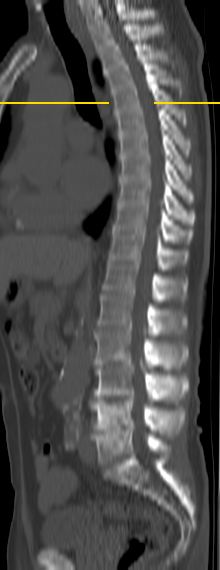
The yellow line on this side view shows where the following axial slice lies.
The slice is at T5.
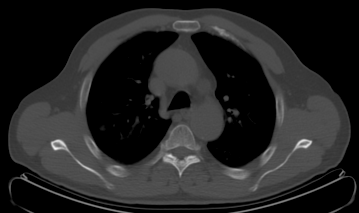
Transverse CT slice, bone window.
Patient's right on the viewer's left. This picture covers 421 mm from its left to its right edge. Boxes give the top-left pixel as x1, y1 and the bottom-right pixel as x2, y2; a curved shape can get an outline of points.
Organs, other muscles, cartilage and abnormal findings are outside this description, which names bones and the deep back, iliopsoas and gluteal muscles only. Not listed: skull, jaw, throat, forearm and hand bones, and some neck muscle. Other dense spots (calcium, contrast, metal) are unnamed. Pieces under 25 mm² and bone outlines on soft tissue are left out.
The T5 vertebra is at x1=166 y1=125 x2=195 y2=149 and x1=163 y1=156 x2=199 y2=175. The part of T6 is at x1=166 y1=154 x2=174 y2=157. Left 3rd rib: x1=276 y1=97 x2=283 y2=124. The left 4th rib is at x1=260 y1=147 x2=275 y2=165. The left 5th rib is at x1=223 y1=167 x2=247 y2=178. Left 6th rib: x1=196 y1=145 x2=199 y2=150. Right 3rd rib: x1=80 y1=77 x2=90 y2=108. Right 4th rib: x1=85 y1=137 x2=99 y2=158. Right 5th rib at x1=108 y1=166 x2=126 y2=176. Right 6th rib at x1=152 y1=143 x2=165 y2=162. Sternum: x1=173 y1=20 x2=199 y2=32. Left scapula at outline 302,138 310,140 310,144 306,148 300,147 294,150 282,165 266,173 259,180 255,189 250,189 261,175 278,166 290,153 297,141. Right scapula at outline 56,139 63,140 70,152 82,164 98,172 113,187 108,187 97,174 79,164 67,151 63,149 54,150 51,142. Left deep back muscles: x1=184 y1=166 x2=208 y2=187. Right deep back muscles at x1=150 y1=165 x2=175 y2=187.